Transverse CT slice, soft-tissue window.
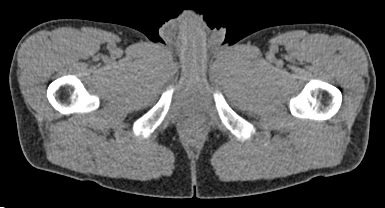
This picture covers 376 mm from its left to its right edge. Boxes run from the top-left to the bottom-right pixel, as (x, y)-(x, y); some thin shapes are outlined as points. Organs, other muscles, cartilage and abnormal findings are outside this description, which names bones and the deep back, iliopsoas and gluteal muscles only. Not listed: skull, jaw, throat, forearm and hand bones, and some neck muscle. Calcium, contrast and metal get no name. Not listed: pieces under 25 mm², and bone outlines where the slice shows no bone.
Pelvis.
| Structure | Location |
|---|---|
| left inferior pubic (ischiopubic) ramus and ischium | (214, 91)-(254, 139) |
| right inferior pubic (ischiopubic) ramus and ischium | (134, 88)-(173, 136) |
| left femur | (290, 79)-(341, 120) |
| right femur | (47, 75)-(98, 113) |
| left gluteus maximus | (215, 128)-(344, 180) |
| right gluteus maximus | (46, 124)-(171, 176) |